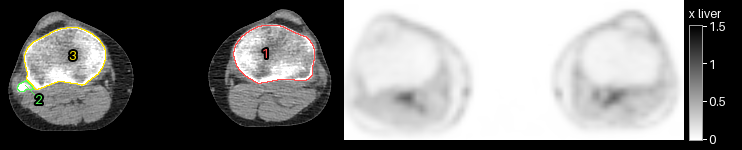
18F-FDG PET/CT, axial slice; CT on the left, PET in inverted gray scale on the right.
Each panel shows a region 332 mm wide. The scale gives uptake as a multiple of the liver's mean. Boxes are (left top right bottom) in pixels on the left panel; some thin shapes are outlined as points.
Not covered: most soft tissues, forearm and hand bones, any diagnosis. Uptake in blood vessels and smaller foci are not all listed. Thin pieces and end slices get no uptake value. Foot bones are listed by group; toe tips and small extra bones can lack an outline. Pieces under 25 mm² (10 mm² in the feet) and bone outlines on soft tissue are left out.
At or near the knees.
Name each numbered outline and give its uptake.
1: left tibia, mean uptake 0.1 times the liver's
2: right fibula
3: right tibia, mean uptake 0.1 times the liver's